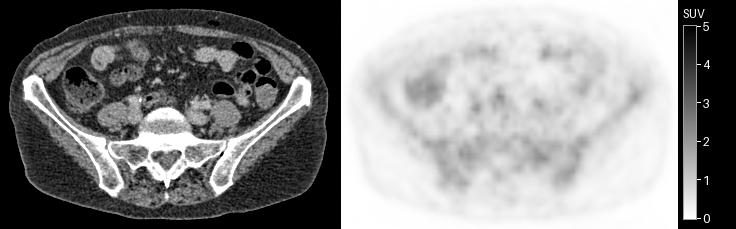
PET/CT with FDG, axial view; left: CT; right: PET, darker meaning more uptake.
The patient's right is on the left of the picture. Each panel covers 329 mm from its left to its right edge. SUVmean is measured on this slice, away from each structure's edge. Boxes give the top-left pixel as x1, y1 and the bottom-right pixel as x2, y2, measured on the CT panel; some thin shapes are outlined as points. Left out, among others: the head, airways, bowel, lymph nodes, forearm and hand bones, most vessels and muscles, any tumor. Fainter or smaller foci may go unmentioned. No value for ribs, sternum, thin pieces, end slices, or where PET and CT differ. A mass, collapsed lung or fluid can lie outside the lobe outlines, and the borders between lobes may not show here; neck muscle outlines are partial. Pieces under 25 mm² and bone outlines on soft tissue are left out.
The slice passes through the pelvis.
The left iliac artery is at x1=195 y1=100 x2=210 y2=109. Right iliac artery: x1=128 y1=96 x2=141 y2=106. Left iliac vein at x1=188 y1=110 x2=208 y2=124. Right iliac vein at x1=128 y1=107 x2=141 y2=123. The left paraspinal muscles are at x1=172 y1=177 x2=207 y2=204, mean SUV 0.4. Right paraspinal muscles x1=125 y1=177 x2=161 y2=206: mean SUV 0.5. Left gluteus medius, outline 300,108 304,108 305,115 284,140 263,156 250,172 240,175 238,167 249,150 275,125, mean SUV 0.5. The right gluteus medius is at outline 34,108 53,120 82,148 96,170 94,175 86,172 54,140 35,115, mean SUV 0.6. The left psoas muscle is at x1=211 y1=100 x2=237 y2=127, mean SUV 0.8. Left iliacus muscle: x1=238 y1=113 x2=270 y2=133. Right psoas muscle x1=98 y1=102 x2=127 y2=127: mean SUV 0.6. The right iliacus muscle is at x1=68 y1=117 x2=94 y2=132. Left iliac bone, outline 298,76 304,76 311,84 309,103 255,141 238,161 231,186 216,195 210,176 230,139 252,132 271,118 281,108, mean SUV 1.3. The right iliac bone is at outline 30,75 42,79 49,100 73,127 105,141 106,152 123,182 115,197 100,187 97,168 86,150 53,118 24,97 23,81, mean SUV 1.3. Sacrum x1=107 y1=130 x2=226 y2=187: mean SUV 1.5. Vertebra: x1=147 y1=109 x2=182 y2=118.